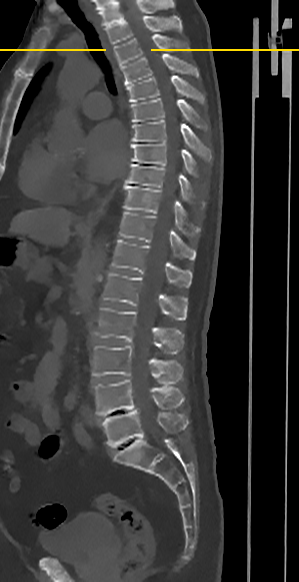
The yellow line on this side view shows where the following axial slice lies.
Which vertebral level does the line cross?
The line crosses the T3 vertebral body.
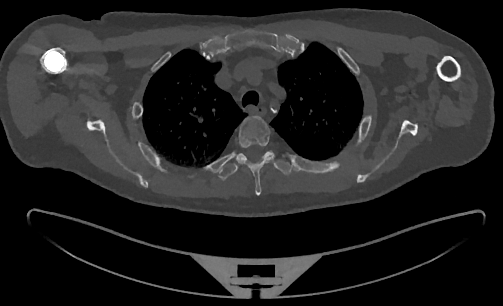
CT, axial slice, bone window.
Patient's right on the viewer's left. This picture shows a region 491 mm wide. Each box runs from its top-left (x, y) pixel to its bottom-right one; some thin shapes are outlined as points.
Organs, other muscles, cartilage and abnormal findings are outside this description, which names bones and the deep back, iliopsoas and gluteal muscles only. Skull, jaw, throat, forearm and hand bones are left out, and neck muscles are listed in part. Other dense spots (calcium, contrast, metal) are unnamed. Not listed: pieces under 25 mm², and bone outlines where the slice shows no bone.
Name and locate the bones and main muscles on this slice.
The T3 vertebra is at (238, 117) to (269, 148) and (250, 164) to (261, 196). Part of T4: (218, 154) to (246, 179) and (272, 160) to (291, 174) and (262, 152) to (272, 160). The left 1st rib is at (278, 34) to (304, 54). Left 2nd rib: (335, 46) to (357, 71). Left 3rd rib: (360, 115) to (371, 142). Left 4th rib: (284, 155) to (340, 172). Right 1st rib at (201, 38) to (224, 59). The right 2nd rib is at (152, 50) to (171, 71). Right 3rd rib at (132, 101) to (142, 117). Right 4th rib: (137, 139) to (161, 169) and (206, 150) to (236, 172). The sternum is at (224, 29) to (279, 50). The left humerus is at (437, 55) to (461, 82). Right humerus: (40, 46) to (66, 73). Left scapula: outline (405, 120) (417, 125) (417, 134) (413, 137) (405, 134) (397, 148) (380, 168) (371, 173) (363, 182) (358, 182) (359, 175) (369, 174) (393, 150). Right scapula at outline (96, 120) (100, 120) (102, 121) (103, 125) (105, 126) (106, 139) (108, 140) (109, 148) (111, 149) (112, 153) (114, 154) (116, 157) (119, 158) (120, 162) (122, 163) (127, 169) (129, 169) (129, 170) (132, 172) (134, 172) (135, 174) (139, 174) (140, 176) (142, 177) (147, 183) (148, 183) (148, 185) (146, 186) (143, 186) (141, 185) (140, 181) (138, 180) (138, 178) (137, 177) (133, 176) (133, 175) (131, 173) (129, 173) (129, 172) (127, 171) (122, 165) (120, 165) (120, 163) (118, 162) (118, 161) (112, 156) (112, 154) (110, 153) (109, 151) (109, 148) (107, 147) (106, 138) (104, 137) (104, 135) (102, 133) (101, 133) (100, 131) (93, 131) (92, 133) (92, 132) (90, 131) (88, 128) (87, 128) (87, 121) (95, 121). The left deep back muscles are at (261, 167) to (296, 191). Right deep back muscles at (214, 170) to (251, 194).